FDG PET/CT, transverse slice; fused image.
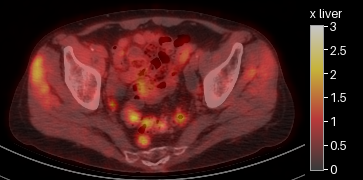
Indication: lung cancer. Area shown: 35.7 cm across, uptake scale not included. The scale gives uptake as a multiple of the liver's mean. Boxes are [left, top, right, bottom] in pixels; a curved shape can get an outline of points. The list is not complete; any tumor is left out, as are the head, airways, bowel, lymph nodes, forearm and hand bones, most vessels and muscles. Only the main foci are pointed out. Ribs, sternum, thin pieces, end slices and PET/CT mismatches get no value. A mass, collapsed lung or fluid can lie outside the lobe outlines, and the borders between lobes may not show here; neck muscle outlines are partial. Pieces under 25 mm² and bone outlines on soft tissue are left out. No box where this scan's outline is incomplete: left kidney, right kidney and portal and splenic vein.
The slice passes through the pelvis.
[{"structure": "left external iliac artery", "location": "[195, 50, 201, 56]"}, {"structure": "right external iliac or femoral artery", "location": "[90, 45, 97, 50]"}, {"structure": "left external iliac vein", "location": "[189, 56, 196, 71]"}, {"structure": "right external iliac or femoral vein", "location": "[96, 46, 107, 58]"}, {"structure": "left gluteus maximus", "location": "outline 271,101 269,115 259,126 222,140 202,152 192,152 219,125 245,116", "uptake": "mean uptake 0.4 times the liver's"}, {"structure": "right gluteus maximus", "location": "outline 31,102 57,120 82,126 98,134 121,153 122,159 43,132 31,119", "uptake": "mean uptake 0.6 times the liver's"}, {"structure": "left gluteus medius", "location": "[220, 49, 274, 119]", "uptake": "mean uptake 0.7 times the liver's"}, {"structure": "right gluteus medius", "location": "[29, 56, 62, 116] and [74, 116, 84, 122]", "uptake": "mean uptake 1.2 times the liver's"}, {"structure": "left gluteus minimus", "location": "outline 251,47 258,49 253,73 241,91 227,101 242,73 245,53", "uptake": "mean uptake 0.9 times the liver's"}, {"structure": "right gluteus minimus", "location": "outline 50,52 56,55 60,76 75,104 64,100 49,81 46,64", "uptake": "mean uptake 0.7 times the liver's"}, {"structure": "left iliopsoas", "location": "outline 236,32 243,34 242,40 234,43 228,55 213,69 202,73 197,66 200,54 216,50", "uptake": "mean uptake 0.6 times the liver's"}, {"structure": "right iliopsoas", "location": "[60, 37, 102, 69]", "uptake": "mean uptake 0.9 times the liver's"}, {"structure": "left ilium", "location": "[204, 43, 242, 107]", "uptake": "mean uptake 0.6 times the liver's"}, {"structure": "right ilium and acetabulum", "location": "[63, 47, 100, 109]", "uptake": "mean uptake 0.8 times the liver's"}, {"structure": "sacrum", "location": "[124, 147, 186, 167]", "uptake": "mean uptake 0.5 times the liver's"}]